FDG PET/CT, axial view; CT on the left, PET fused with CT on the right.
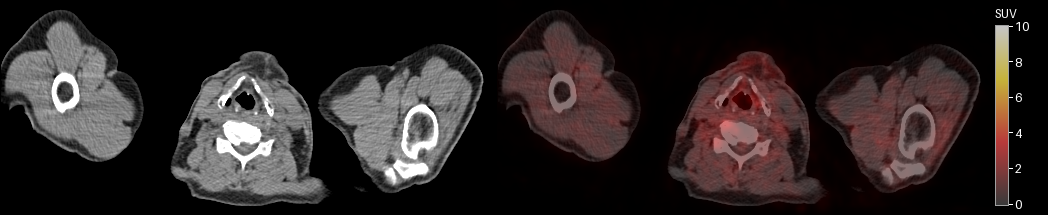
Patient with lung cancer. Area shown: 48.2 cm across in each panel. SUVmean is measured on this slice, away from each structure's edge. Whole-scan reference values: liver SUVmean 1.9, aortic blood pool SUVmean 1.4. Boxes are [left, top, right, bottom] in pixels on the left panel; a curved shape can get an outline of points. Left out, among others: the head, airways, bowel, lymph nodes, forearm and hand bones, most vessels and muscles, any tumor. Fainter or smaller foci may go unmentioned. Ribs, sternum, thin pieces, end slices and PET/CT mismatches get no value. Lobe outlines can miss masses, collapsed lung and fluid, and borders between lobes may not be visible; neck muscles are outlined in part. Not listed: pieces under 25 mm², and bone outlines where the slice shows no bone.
The slice passes through the middle of the neck.
Structures:
Left deep back muscles (part): [251, 162, 271, 182]; SUVmean 1.1
Right deep back muscles (part): [209, 162, 230, 178]
Left clavicle: [385, 169, 395, 181]
Left humerus: [401, 104, 438, 160]; SUVmean 0.5
Right humerus: [52, 71, 78, 112]; SUVmean 0.5
Left scapula: [394, 155, 427, 177]; SUVmean 0.6
Cervical vertebrae (parts of two levels): [226, 122, 256, 138] and [223, 123, 239, 144] and [246, 129, 260, 142] and outline 217,139 227,140 234,152 240,156 253,153 260,143 269,140 273,142 268,155 257,153 243,165 240,159 228,150 218,152